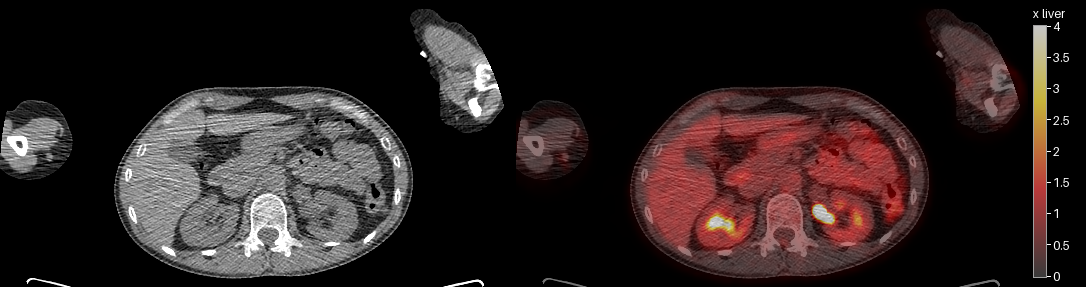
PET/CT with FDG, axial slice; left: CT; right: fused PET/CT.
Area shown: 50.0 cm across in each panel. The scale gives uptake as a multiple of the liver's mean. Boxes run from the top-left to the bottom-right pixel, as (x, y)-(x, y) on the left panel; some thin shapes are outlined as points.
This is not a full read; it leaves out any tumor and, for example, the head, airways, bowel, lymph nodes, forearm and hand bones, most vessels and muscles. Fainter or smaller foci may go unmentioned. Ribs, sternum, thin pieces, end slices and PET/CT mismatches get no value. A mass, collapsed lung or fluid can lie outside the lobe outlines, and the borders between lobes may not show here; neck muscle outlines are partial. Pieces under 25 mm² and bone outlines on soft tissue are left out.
Abdomen.
Gallbladder (169, 141)-(198, 162): mean uptake 0.7 times the liver's. The left kidney is at (307, 192)-(358, 240), mean uptake 1.2 times the liver's. The right kidney is at (179, 196)-(238, 246), mean uptake 1.7 times the liver's. Liver, outline (196, 109) (203, 110) (206, 115) (212, 112) (280, 112) (291, 117) (229, 136) (216, 136) (206, 126) (195, 142) (173, 140) (168, 146) (168, 154) (173, 160) (188, 163) (197, 172) (201, 192) (178, 218) (171, 245) (163, 245) (141, 225) (136, 214) (132, 198) (133, 170) (159, 130) (165, 129) (179, 115), mean uptake on this slice 1.0 times the whole liver's mean. Pancreas (226, 146)-(272, 172): mean uptake 0.8 times the liver's. Stomach (239, 121)-(307, 149): mean uptake 1.0 times the liver's. Aorta, (264, 170)-(286, 191), mean uptake 0.9 times the liver's. The inferior vena cava is at (224, 175)-(254, 197), mean uptake 0.8 times the liver's. The left deep back muscles are at (274, 247)-(339, 272), mean uptake 0.2 times the liver's. The right deep back muscles are at (200, 251)-(262, 272), mean uptake 0.2 times the liver's. Right psoas at (241, 222)-(247, 230). Left humerus, (468, 63)-(497, 116), mean uptake 0.2 times the liver's. The right humerus is at (7, 135)-(27, 155), mean uptake 0.3 times the liver's. Vertebrae (parts of two levels), (241, 194)-(299, 255) and (271, 247)-(282, 252), mean uptake 0.8 times the liver's. Right ribs at (137, 144)-(145, 155) and (126, 168)-(130, 180) and (129, 207)-(136, 223) and (163, 247)-(174, 255) and (203, 250)-(216, 255). Left ribs at (381, 137)-(390, 149) and (394, 156)-(399, 166) and (395, 190)-(399, 203) and (365, 233)-(374, 243) and (324, 242)-(337, 244).
On PET there is increased uptake at (296, 204)-(318, 223) and (339, 214)-(344, 224), in or next to the left kidney (brightest of these: peak above 4 times the liver's mean, the top of the scale). On PET there is increased uptake at (190, 213)-(218, 234), in or next to the right kidney (peak above 4 times the liver's mean, the top of the scale).